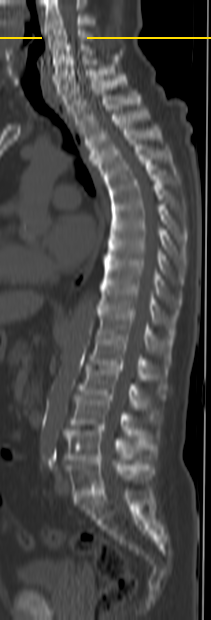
Sagittal CT along the spine; the yellow line, broken over the vertebra, marks the level of the next picture.
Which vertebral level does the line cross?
Level: C3.
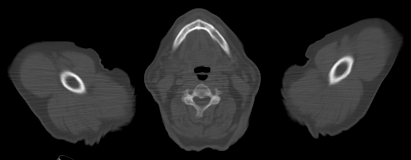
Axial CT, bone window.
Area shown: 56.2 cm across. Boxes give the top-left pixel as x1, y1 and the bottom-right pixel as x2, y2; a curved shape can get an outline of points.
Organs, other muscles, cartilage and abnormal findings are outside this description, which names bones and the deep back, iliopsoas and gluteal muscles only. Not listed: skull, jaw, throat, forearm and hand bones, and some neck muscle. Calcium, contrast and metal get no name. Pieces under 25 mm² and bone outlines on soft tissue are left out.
C3 at x1=182 y1=84 x2=221 y2=117. Left humerus at x1=329 y1=53 x2=354 y2=84. The right humerus is at x1=59 y1=69 x2=84 y2=93.